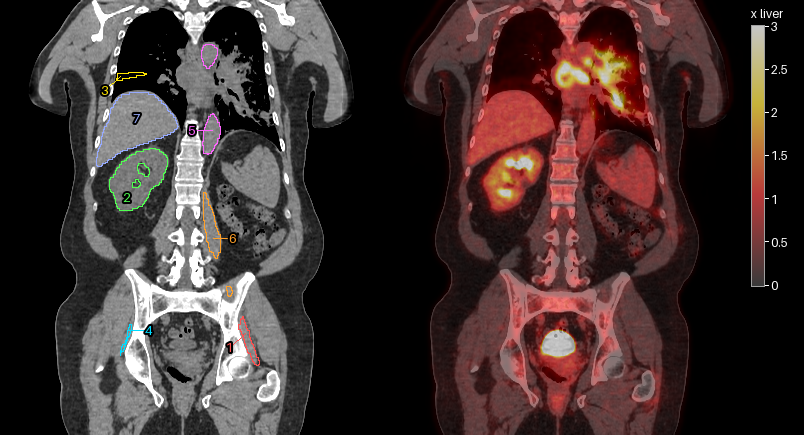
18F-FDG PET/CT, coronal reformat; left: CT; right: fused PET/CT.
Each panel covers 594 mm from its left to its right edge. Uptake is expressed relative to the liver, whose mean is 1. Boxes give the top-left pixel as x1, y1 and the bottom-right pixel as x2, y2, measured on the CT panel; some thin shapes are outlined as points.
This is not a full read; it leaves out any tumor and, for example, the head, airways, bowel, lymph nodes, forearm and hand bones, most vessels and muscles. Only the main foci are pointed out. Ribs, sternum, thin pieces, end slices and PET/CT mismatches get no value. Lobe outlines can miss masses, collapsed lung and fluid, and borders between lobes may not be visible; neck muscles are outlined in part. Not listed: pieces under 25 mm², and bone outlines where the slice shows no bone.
The plane lies in the back part of the trunk.
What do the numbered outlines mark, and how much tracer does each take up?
1: left gluteus minimus, about 0.3 x liver
2: right kidney, about 1.7 x liver
3: middle lobe of the right lung
4: right gluteus minimus
5: aorta, about 0.9 x liver
6: left psoas and iliacus, about 0.2 x liver
7: liver, here 1.1 times the whole liver's mean
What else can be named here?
Bladder: x1=170 y1=341 x2=177 y2=348
Lower lobe of the left lung: outline 230,105 233,112 243,120 252,120 258,126 260,125 259,123 265,127 273,127 278,139 279,150 267,138 248,129 232,129 221,138 220,107 226,107 229,110 and x1=244 y1=83 x2=268 y2=110 and x1=254 y1=117 x2=257 y2=121; about 0.4 x liver
Lower lobe of the right lung: outline 178,63 179,65 174,72 168,69 167,75 159,75 156,81 173,86 174,79 177,87 184,92 185,109 181,126 168,105 151,91 126,91 125,93 119,93 113,100 116,81 144,76 152,70 167,69; about 0.5 x liver
Upper lobe of the left lung: x1=203 y1=9 x2=267 y2=90; about 0.4 x liver
Upper lobe of the right lung: x1=117 y1=10 x2=186 y2=72; about 0.3 x liver
Spleen: x1=221 y1=145 x2=279 y2=208; about 0.8 x liver
Left atrium: x1=186 y1=75 x2=196 y2=84
Left gluteus maximus: x1=257 y1=413 x2=275 y2=434; about 0.3 x liver
Right gluteus maximus: x1=82 y1=316 x2=110 y2=434; about 0.3 x liver
Left gluteus medius: x1=244 y1=284 x2=282 y2=367; about 0.3 x liver
Right gluteus medius: x1=98 y1=275 x2=130 y2=356; about 0.3 x liver
Right psoas muscle: x1=156 y1=193 x2=173 y2=252; about 0.3 x liver
Left iliac bone and acetabulum: x1=216 y1=272 x2=255 y2=384; about 0.6 x liver
Left ischiopubic ramus and ischium: x1=203 y1=394 x2=210 y2=408
Right iliac bone, acetabulum and ischium: outline 126,269 133,269 139,279 149,286 149,323 143,339 149,357 150,384 152,389 163,398 160,406 156,405 154,394 151,393 144,382 134,377 127,367 125,352 132,336 135,321 135,303 131,283 125,273; about 0.6 x liver
Sacrum: x1=149 y1=286 x2=220 y2=320; about 0.8 x liver
Left femur: x1=257 y1=371 x2=279 y2=400 and x1=228 y1=357 x2=249 y2=378; about 0.2 x liver
Right femur: x1=96 y1=366 x2=102 y2=371
Left scapula: outline 259,0 275,4 284,3 286,14 294,19 293,24 281,24 276,10; about 0.5 x liver
Right scapula: outline 93,0 96,1 103,13 114,13 123,7 133,4 131,8 116,12 109,17 102,26 102,39 94,41 91,37 99,30 100,22 92,5; about 0.4 x liver
Vertebrae (parts of 12 levels): x1=169 y1=0 x2=187 y2=6 and x1=198 y1=0 x2=216 y2=6 and x1=185 y1=12 x2=204 y2=28 and x1=187 y1=29 x2=202 y2=40 and x1=186 y1=120 x2=196 y2=123 and x1=183 y1=124 x2=200 y2=141 and x1=178 y1=142 x2=202 y2=159 and x1=175 y1=163 x2=202 y2=181 and x1=176 y1=183 x2=201 y2=203 and x1=176 y1=207 x2=184 y2=219 and x1=191 y1=207 x2=200 y2=217 and x1=191 y1=228 x2=202 y2=244 and x1=168 y1=230 x2=183 y2=244 and x1=162 y1=248 x2=183 y2=268 and x1=190 y1=249 x2=210 y2=271 and x1=157 y1=267 x2=179 y2=285 and x1=191 y1=267 x2=214 y2=286; about 0.9 x liver
Right ribs: x1=135 y1=7 x2=147 y2=12 and x1=175 y1=12 x2=183 y2=20 and x1=124 y1=18 x2=131 y2=24 and x1=118 y1=31 x2=124 y2=39 and x1=115 y1=47 x2=119 y2=55 and x1=110 y1=66 x2=116 y2=74 and x1=108 y1=85 x2=113 y2=96 and x1=103 y1=110 x2=108 y2=121 and x1=95 y1=136 x2=99 y2=147 and x1=91 y1=167 x2=94 y2=175 and x1=94 y1=204 x2=96 y2=210
Left ribs: x1=238 y1=1 x2=250 y2=6 and x1=255 y1=10 x2=261 y2=17 and x1=205 y1=12 x2=212 y2=20 and x1=260 y1=23 x2=265 y2=31 and x1=262 y1=42 x2=267 y2=52 and x1=265 y1=63 x2=270 y2=74 and x1=269 y1=85 x2=273 y2=97 and x1=273 y1=113 x2=278 y2=125 and x1=280 y1=139 x2=284 y2=150 and x1=285 y1=174 x2=288 y2=184 and x1=286 y1=211 x2=290 y2=217
On PET there is increased uptake at x1=166 y1=330 x2=199 y2=356, in or next to the bladder (peak above the display maximum of 3 x liver). On PET there is increased uptake at x1=122 y1=189 x2=136 y2=198, x1=127 y1=171 x2=134 y2=181 and x1=130 y1=155 x2=158 y2=170, in or next to the right kidney (brightest of these: peak above the display maximum of 3 x liver). The bladder's uptake reaches beyond its CT outline.
Increased uptake in the chest, near the midline covers x1=180 y1=60 x2=215 y2=82 (peak above the display maximum of 3 x liver). A focus of increased uptake lies in the chest, left of the midline, next to the lower lobe of the left lung, at x1=236 y1=86 x2=255 y2=113; peak above the display maximum of 3 x liver. An area of increased uptake lies in the chest, left of the midline, next to the upper lobe of the left lung and the aorta, covering x1=209 y1=48 x2=255 y2=85; peak above the display maximum of 3 x liver.